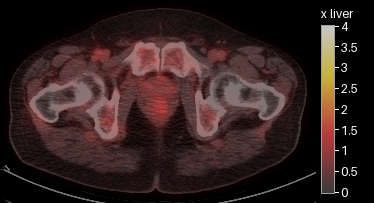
FDG PET/CT, axial slice; fused image.
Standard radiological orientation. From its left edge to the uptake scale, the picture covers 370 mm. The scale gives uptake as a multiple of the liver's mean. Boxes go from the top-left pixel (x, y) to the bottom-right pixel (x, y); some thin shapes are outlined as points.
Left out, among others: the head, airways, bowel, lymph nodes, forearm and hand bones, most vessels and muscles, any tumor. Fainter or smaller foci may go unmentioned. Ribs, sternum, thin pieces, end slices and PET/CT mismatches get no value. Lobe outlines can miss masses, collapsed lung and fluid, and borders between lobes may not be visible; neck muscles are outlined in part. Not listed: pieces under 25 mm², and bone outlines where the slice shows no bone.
The slice passes through the pelvis.
| Structure | Location | Uptake |
|---|---|---|
| left femoral artery | (218, 51) to (225, 59) | - |
| right femoral artery | (94, 50) to (100, 58) | - |
| left femoral vein | (207, 50) to (217, 60) | - |
| right femoral vein | (100, 50) to (108, 59) | - |
| left gluteus maximus | (176, 126) to (266, 174) | mean uptake 0.3 times the liver's |
| right gluteus maximus | (38, 124) to (138, 171) | mean uptake 0.3 times the liver's |
| left iliopsoas | (230, 55) to (257, 79) | mean uptake 0.3 times the liver's |
| right iliopsoas | (62, 57) to (87, 74) | mean uptake 0.4 times the liver's |
| left pubic bone | (161, 42) to (206, 77) | mean uptake 0.7 times the liver's |
| left acetabulum and ischium | (195, 91) to (225, 136) | mean uptake 0.5 times the liver's |
| right ischium | (88, 89) to (119, 138) | mean uptake 0.6 times the liver's |
| right pubic bone | (124, 42) to (158, 74) | mean uptake 0.8 times the liver's |
| left femur | (210, 71) to (284, 119) | mean uptake 0.2 times the liver's |
| right femur | (30, 72) to (104, 122) | mean uptake 0.2 times the liver's |